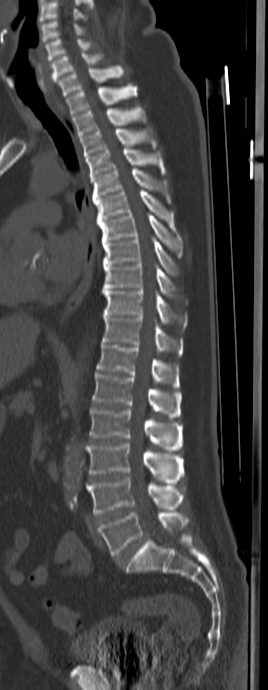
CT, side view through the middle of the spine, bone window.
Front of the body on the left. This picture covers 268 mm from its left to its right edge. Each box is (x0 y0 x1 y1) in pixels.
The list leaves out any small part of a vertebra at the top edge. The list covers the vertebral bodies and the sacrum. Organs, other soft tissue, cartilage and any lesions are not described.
Vertebral bodies, top to bottom:
C3: (41 3 57 17)
C4: (43 24 58 38)
C5: (47 41 63 56)
C6: (53 60 70 76)
C7: (61 76 77 92)
T1: (67 94 87 112)
T2: (74 114 95 131)
T3: (82 135 102 152)
T4: (86 153 112 173)
T5: (94 174 118 191)
T6: (95 195 127 217)
T7: (102 216 135 239)
T8: (106 240 140 261)
T9: (106 266 143 287)
T10: (108 291 141 314)
T11: (105 318 141 341)
T12: (98 345 136 371)
L1: (94 375 132 403)
L2: (91 411 129 437)
L3: (89 444 129 473)
L4: (90 480 133 512)
L5: (100 515 141 552)
Sacrum and coccyx: (125 534 219 671)